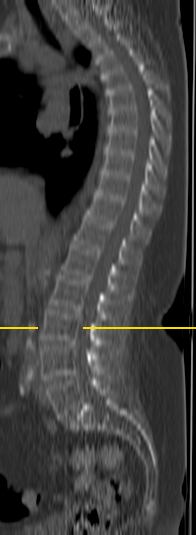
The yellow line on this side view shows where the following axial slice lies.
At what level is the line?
The line crosses the L3 vertebral body.
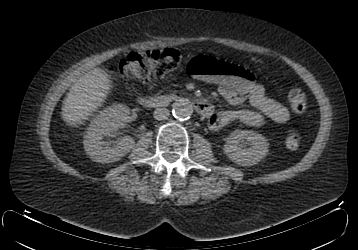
Transverse CT slice, soft-tissue window.
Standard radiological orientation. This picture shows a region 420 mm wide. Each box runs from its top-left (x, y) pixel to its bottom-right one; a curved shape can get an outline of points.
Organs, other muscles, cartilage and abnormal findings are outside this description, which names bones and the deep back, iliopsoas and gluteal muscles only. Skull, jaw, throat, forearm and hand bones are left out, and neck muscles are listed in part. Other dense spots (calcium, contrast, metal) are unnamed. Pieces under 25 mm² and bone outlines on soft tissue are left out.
Part of L2 at (163, 182) to (170, 194). L3: outline (171, 123) (179, 125) (186, 132) (188, 158) (209, 170) (191, 167) (182, 175) (181, 169) (176, 165) (167, 177) (168, 171) (164, 164) (160, 164) (154, 171) (149, 163) (134, 163) (137, 159) (150, 158) (156, 153) (159, 130). Left paraspinal muscles: (173, 172) to (226, 204). Right paraspinal muscles: (111, 168) to (162, 202). The left psoas muscle is at (191, 135) to (213, 163). Right psoas muscle at (131, 132) to (150, 159).